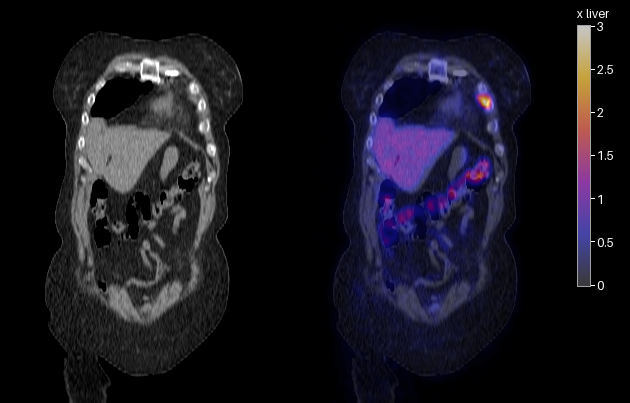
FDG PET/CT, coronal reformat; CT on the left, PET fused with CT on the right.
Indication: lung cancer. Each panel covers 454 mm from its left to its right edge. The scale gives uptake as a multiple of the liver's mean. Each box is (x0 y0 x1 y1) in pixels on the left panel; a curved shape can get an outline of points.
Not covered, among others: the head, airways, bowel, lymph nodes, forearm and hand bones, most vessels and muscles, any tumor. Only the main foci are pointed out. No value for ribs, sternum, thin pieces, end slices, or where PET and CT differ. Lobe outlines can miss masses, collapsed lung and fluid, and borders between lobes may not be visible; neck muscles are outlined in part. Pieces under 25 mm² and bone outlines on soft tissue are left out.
The plane lies in the front part of the trunk.
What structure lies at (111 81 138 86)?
Right upper lobe.
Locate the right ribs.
At (97 81 103 90) and (88 94 94 105) and (82 112 88 124) and (79 137 83 146).
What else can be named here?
Liver: (87 119 167 193); here 0.9 times the whole liver's mean
Right ventricle: (155 94 173 115)
Sternum: (140 59 159 83)
Left ribs: (192 84 197 93) and (198 100 204 108) and (201 122 208 130) and (209 144 214 149)
Right middle lobe: (91 84 140 115); mean uptake 0.2 times the liver's
There is a focus of increased uptake in the chest, left of the midline, next to a left rib (peak above 3 times the liver's mean, the top of the scale), at (190 94 202 105).